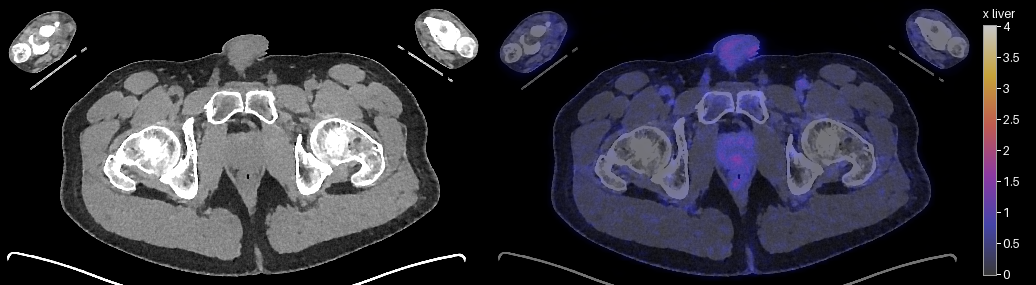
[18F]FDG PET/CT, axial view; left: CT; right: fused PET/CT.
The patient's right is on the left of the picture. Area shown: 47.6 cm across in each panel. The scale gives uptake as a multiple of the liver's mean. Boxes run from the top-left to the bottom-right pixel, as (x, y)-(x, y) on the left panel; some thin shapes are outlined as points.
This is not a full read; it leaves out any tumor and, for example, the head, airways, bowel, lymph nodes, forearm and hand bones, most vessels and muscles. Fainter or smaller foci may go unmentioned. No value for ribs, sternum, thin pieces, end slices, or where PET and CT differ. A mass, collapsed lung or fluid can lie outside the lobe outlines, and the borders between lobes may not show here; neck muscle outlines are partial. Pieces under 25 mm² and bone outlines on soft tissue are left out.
The slice passes through the pelvis.
| Structure | Location | Uptake |
|---|---|---|
| right femoral artery | (168, 87)-(176, 93) | - |
| right femoral vein | (176, 88)-(182, 96) | - |
| left gluteus maximus | (270, 173)-(413, 250) | mean uptake 0.2 times the liver's |
| right gluteus maximus | (88, 185)-(238, 256) | mean uptake 0.2 times the liver's |
| right gluteus medius | (83, 140)-(102, 178) | mean uptake 0.3 times the liver's |
| left iliopsoas | (316, 82)-(362, 121) | mean uptake 0.2 times the liver's |
| right iliopsoas | (140, 88)-(172, 116) | mean uptake 0.2 times the liver's |
| left acetabulum and ischium | (295, 133)-(331, 195) | mean uptake 0.2 times the liver's |
| left pubic bone | (246, 90)-(277, 123) | mean uptake 0.6 times the liver's |
| right acetabulum and ischium | (160, 118)-(197, 200) | mean uptake 0.2 times the liver's |
| right pubic bone | (203, 90)-(242, 123) | mean uptake 0.5 times the liver's |
| left femur | (310, 118)-(385, 184) | mean uptake 0.1 times the liver's |
| right femur | (103, 126)-(179, 191) | mean uptake 0.1 times the liver's |